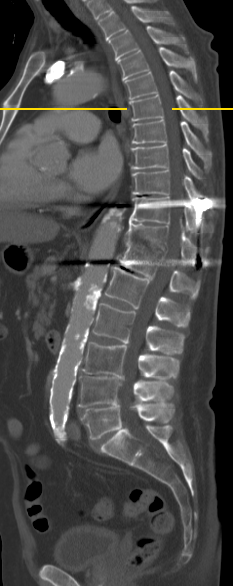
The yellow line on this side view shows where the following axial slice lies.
Level: T6.
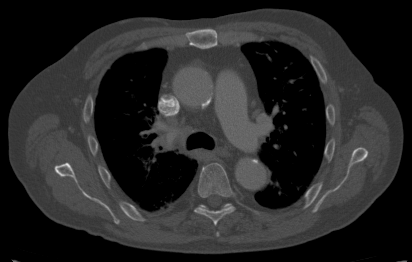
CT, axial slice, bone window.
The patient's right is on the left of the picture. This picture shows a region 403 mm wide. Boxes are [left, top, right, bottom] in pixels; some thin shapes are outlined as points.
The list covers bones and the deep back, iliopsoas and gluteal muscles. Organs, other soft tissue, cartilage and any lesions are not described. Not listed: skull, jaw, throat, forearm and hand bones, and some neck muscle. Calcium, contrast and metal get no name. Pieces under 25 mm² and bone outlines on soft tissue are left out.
T6 vertebra at [198, 163, 231, 197] and [194, 206, 234, 223]. Left 3rd rib: [311, 57, 327, 82]. Left 4th rib: [326, 104, 334, 123]. The left 5th rib is at [325, 138, 334, 162]. Left 6th rib at [303, 183, 321, 208]. Right 3rd rib: [83, 97, 93, 120]. Right 4th rib: [88, 135, 97, 154]. The right 5th rib is at [98, 166, 110, 188]. The right 6th rib is at [120, 201, 144, 220]. The sternum is at [185, 29, 219, 48]. The left scapula is at outline 358,147 366,149 366,157 351,166 345,180 337,189 330,192 314,211 316,202 345,177 352,152. Right scapula at outline 63,163 71,166 78,184 88,195 98,199 110,209 119,221 117,223 104,206 84,195 71,177 60,176 55,171 55,167. Left deep back muscles: [222, 214, 256, 234]. Right deep back muscles at [175, 216, 211, 234].